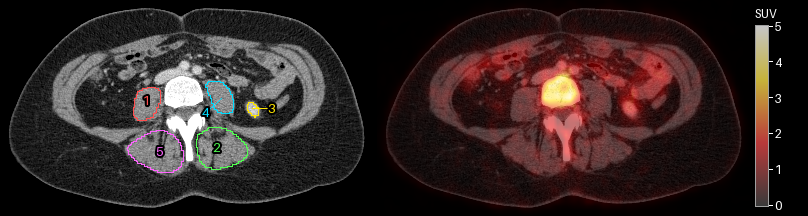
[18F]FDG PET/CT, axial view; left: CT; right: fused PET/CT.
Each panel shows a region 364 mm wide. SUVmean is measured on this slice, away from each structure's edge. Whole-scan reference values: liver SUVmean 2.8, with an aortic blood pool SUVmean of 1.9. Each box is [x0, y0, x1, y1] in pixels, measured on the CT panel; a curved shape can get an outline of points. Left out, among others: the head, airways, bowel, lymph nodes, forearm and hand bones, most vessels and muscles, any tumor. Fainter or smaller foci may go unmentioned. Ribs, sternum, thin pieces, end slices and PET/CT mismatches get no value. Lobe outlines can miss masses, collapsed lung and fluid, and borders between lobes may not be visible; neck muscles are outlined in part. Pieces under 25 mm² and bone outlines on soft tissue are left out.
Abdomen.
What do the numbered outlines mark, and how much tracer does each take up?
1: right psoas, SUVmean 0.7
2: left deep back muscles, SUVmean 0.6
3: left kidney
4: left psoas, SUVmean 0.7
5: right deep back muscles, SUVmean 0.6
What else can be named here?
Left common iliac artery: [193, 65, 201, 73]
Right common iliac artery: [179, 61, 189, 70]
Inferior vena cava: [161, 70, 175, 80]
Vertebra: [164, 76, 203, 107] and outline 194,114 200,116 201,126 195,128 190,138 192,160 187,160 187,145 181,131 176,127 175,130 171,129 170,124 171,119 178,118 187,127; SUVmean 3.7